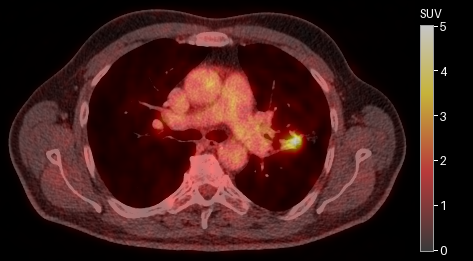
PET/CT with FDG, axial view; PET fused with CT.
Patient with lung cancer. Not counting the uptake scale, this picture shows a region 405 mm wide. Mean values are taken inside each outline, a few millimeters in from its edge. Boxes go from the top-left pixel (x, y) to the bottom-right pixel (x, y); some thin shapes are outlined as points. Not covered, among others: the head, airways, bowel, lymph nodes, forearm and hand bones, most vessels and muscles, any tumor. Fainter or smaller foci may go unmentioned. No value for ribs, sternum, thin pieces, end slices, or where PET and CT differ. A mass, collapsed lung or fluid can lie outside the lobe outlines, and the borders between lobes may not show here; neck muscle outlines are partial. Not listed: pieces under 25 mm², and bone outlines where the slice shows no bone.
The slice passes through the chest.
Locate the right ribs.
At (91, 66) to (109, 85) and (80, 103) to (87, 127) and (85, 148) to (93, 177) and outline (185, 175) (189, 182) (187, 190) (163, 213) (123, 216) (110, 204) (113, 198) (134, 209) (158, 205) (179, 188).
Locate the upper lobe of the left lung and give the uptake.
At (239, 45) to (330, 151); mean SUV 0.6.
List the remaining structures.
Lower lobe of the left lung: (236, 149) to (324, 210); mean SUV 0.6
Upper lobe of the right lung: (88, 40) to (206, 176); mean SUV 0.5
Pulmonary artery: outline (231, 75) (243, 78) (249, 88) (250, 117) (266, 143) (261, 151) (245, 147) (226, 120) (183, 127) (173, 124) (173, 118) (213, 105); mean SUV 2.2
Vertebrae (parts of two levels): (190, 155) to (224, 179) and outline (199, 182) (201, 184) (196, 186) (196, 190) (205, 202) (210, 202) (219, 188) (211, 183) (218, 183) (241, 203) (246, 213) (239, 213) (219, 201) (206, 205) (193, 202) (175, 213) (168, 211) (191, 190) (194, 183) and (202, 206) to (212, 227); mean SUV 1.3
Left ribs: (311, 71) to (327, 91) and (330, 109) to (336, 130) and (325, 149) to (333, 173) and (225, 180) to (250, 208) and outline (313, 192) (316, 192) (315, 197) (306, 210) (290, 219) (280, 219)
Sternum: (192, 32) to (229, 45)
Right scapula: outline (53, 149) (59, 152) (66, 180) (80, 195) (96, 203) (100, 207) (99, 211) (68, 186) (59, 167) (47, 157) (47, 152)
Left scapula: outline (360, 149) (366, 149) (370, 154) (359, 163) (354, 179) (337, 197) (329, 201) (318, 212) (317, 210) (322, 203) (335, 196) (352, 178) (356, 169) (356, 153)
Aorta: (185, 68) to (221, 102) and (217, 141) to (246, 170); mean SUV 2.1
Lower lobe of the right lung: (103, 143) to (193, 207); mean SUV 0.6
Right paraspinal muscles: (167, 208) to (199, 230); mean SUV 0.8
Left paraspinal muscles: (211, 209) to (249, 230); mean SUV 0.8
Focal uptake in the chest, left of the midline, next to the lower lobe of the left lung and the upper lobe of the left lung, at (288, 136) to (299, 146): SUV up to 4.9 here.